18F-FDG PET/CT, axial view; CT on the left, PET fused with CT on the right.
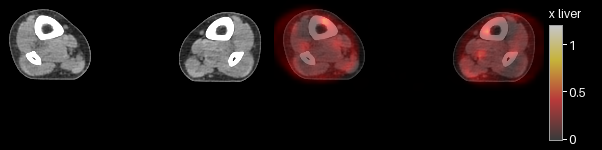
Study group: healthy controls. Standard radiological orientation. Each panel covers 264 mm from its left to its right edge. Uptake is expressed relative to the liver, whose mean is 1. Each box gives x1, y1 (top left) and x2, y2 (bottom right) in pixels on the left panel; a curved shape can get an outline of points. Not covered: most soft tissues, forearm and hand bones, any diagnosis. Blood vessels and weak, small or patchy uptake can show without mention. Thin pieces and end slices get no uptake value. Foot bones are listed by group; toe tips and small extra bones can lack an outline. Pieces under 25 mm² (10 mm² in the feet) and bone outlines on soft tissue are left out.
The slice passes through the lower legs.
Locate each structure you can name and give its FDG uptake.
The left fibula is at x1=228 y1=51 x2=242 y2=66. Right fibula: x1=26 y1=51 x2=40 y2=64. Left tibia, x1=206 y1=17 x2=233 y2=40, mean uptake 0.2 times the liver's. Right tibia x1=34 y1=15 x2=63 y2=39: mean uptake 0.2 times the liver's.